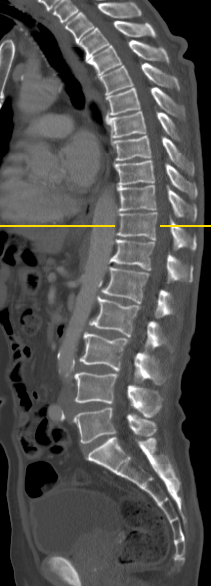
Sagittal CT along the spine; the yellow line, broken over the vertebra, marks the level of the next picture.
The line runs through the body of T11.
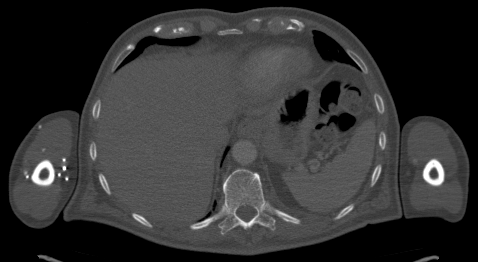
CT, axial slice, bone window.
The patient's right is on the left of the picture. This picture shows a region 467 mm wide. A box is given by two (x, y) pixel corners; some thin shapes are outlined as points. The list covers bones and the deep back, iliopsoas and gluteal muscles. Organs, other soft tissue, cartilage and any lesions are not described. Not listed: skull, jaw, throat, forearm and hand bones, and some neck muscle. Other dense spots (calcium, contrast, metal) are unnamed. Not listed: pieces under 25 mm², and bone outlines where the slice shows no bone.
The T11 vertebra is at (218, 169)-(274, 234). Left 6th rib at (346, 49)-(367, 71). The left 7th rib is at (374, 94)-(383, 113). The left 8th rib is at (380, 131)-(385, 148). The left 9th rib is at (372, 164)-(380, 185). Left 10th rib at (337, 204)-(353, 217). The left 11th rib is at (267, 205)-(300, 223). Right 6th rib at (112, 44)-(132, 70). Right 7th rib: (92, 100)-(100, 117). The right 8th rib is at (90, 141)-(96, 159). The right 9th rib is at (98, 174)-(109, 193). Right 10th rib: (132, 214)-(151, 227). Right 11th rib at (189, 208)-(224, 229). Sternum: (224, 29)-(239, 33). Left humerus at (422, 158)-(444, 186). The right humerus is at (31, 158)-(54, 187). The left deep back muscles are at (252, 223)-(306, 243). The right deep back muscles are at (197, 228)-(243, 245).